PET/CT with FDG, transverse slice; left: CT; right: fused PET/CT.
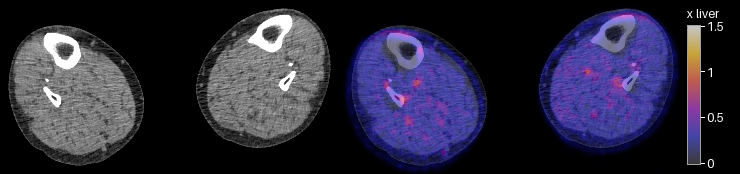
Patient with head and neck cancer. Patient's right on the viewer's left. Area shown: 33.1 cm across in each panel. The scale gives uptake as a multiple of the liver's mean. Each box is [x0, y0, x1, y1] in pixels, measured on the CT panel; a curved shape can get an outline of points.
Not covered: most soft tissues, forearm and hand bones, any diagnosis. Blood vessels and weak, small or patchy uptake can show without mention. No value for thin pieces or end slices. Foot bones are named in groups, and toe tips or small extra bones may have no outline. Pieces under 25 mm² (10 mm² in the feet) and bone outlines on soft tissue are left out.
Lower legs.
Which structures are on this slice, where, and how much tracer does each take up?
On this slice:
Left fibula: [279, 71, 294, 90]
Right fibula: [44, 87, 60, 106]
Left tibia: [248, 15, 292, 52]; mean uptake 0.1 times the liver's
Right tibia: [43, 33, 80, 69]; mean uptake 0.1 times the liver's